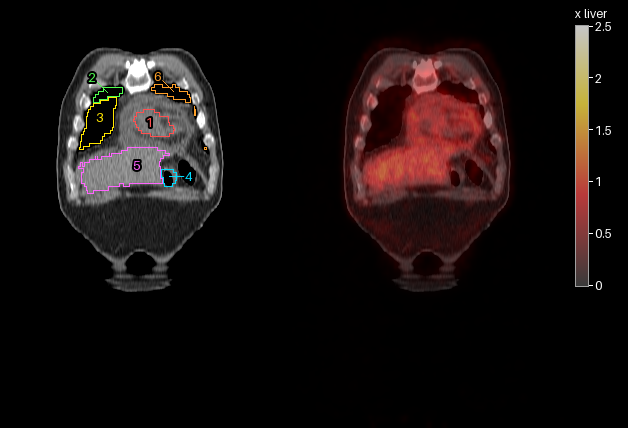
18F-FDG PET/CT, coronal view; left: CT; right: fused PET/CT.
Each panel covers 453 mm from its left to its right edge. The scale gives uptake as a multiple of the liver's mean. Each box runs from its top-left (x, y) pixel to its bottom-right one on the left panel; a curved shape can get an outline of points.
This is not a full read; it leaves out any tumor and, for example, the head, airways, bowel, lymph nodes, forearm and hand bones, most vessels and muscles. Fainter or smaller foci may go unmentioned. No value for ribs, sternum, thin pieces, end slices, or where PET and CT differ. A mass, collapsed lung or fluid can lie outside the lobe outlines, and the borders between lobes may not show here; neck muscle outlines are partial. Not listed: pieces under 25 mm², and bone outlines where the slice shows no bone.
The plane lies in the front part of the trunk.
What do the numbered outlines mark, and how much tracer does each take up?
1: right ventricle
2: right upper lobe
3: right middle lobe, mean uptake 0.2 times the liver's
4: stomach, mean uptake 0.3 times the liver's
5: liver, here 0.9 times the whole liver's mean
6: left upper lobe
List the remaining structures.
Sternum: (126, 59) to (150, 93)
Right ribs: (81, 97) to (87, 105) and (74, 119) to (77, 127)
Left ribs: (185, 81) to (187, 86) and (192, 94) to (198, 102) and (199, 112) to (204, 127)